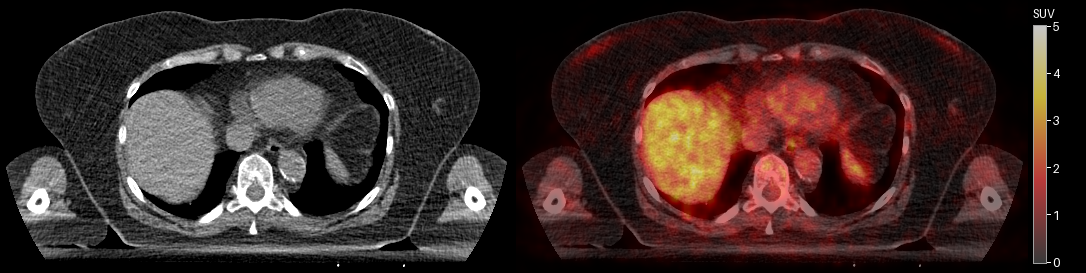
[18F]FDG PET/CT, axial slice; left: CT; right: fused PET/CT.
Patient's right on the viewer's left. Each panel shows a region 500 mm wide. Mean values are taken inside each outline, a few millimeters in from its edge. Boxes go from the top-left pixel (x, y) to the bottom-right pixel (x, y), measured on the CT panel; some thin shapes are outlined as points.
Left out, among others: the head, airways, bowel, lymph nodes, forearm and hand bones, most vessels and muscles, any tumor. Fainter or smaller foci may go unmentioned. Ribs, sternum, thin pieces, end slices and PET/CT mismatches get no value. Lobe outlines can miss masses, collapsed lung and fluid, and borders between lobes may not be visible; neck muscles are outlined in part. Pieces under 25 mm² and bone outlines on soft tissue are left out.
Level of the lung bases and upper abdomen.
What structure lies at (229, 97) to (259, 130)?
Right atrium, mean SUV 1.5, below the liver.
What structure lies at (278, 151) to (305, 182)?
Aorta, mean SUV 1.6, below the liver.
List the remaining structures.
Heart muscle: (288, 91) to (331, 136); mean SUV 1.5, below the liver
Left humerus: (465, 186) to (485, 210); mean SUV 0.3
Right humerus: (27, 188) to (48, 213); mean SUV 0.6
Lower lobe of the left lung: outline (383, 114) (387, 117) (384, 158) (370, 190) (337, 212) (314, 213) (298, 209) (292, 203) (291, 194) (300, 190) (308, 173) (306, 148) (319, 142) (323, 169) (328, 176) (341, 187) (353, 187) (368, 176) (374, 162); mean SUV 0.3, well below the liver
Upper lobe of the left lung: outline (338, 67) (364, 76) (384, 100) (387, 113) (381, 113) (374, 104) (363, 101) (354, 80)
Right ribs: (127, 83) to (139, 98) and (120, 127) to (125, 142) and (127, 177) to (143, 201) and (200, 204) to (227, 221)
Middle lobe of the right lung: (132, 65) to (214, 99); mean SUV 0.5, well below the liver
Right ventricle: (251, 76) to (319, 126); mean SUV 1.8, below the liver
Lower lobe of the right lung: outline (228, 151) (237, 153) (236, 161) (225, 180) (222, 196) (207, 212) (177, 215) (147, 198) (146, 194) (150, 194) (166, 204) (191, 204) (206, 187) (217, 154); mean SUV 0.7, well below the liver
Right paraspinal muscles: (211, 210) to (250, 230); mean SUV 1.0
IVC: (226, 125) to (253, 150); mean SUV 1.6, below the liver
Left ribs: (346, 57) to (368, 75) and (385, 94) to (393, 109) and (386, 137) to (391, 153) and (349, 188) to (377, 213) and (279, 198) to (300, 215)
Liver: (126, 90) to (214, 201); mean SUV 3.0
Spleen: (326, 150) to (348, 179)
Vertebrae (parts of two levels): (228, 154) to (282, 210) and (249, 220) to (256, 233); mean SUV 1.9
Left paraspinal muscles: (260, 211) to (307, 232); mean SUV 0.9